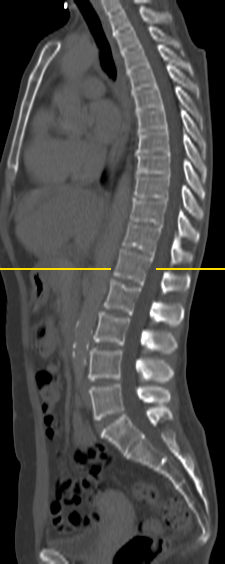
The yellow line on this side view shows where the following axial slice lies.
The line crosses the L1 vertebral body.
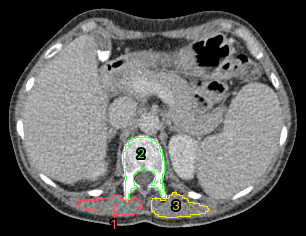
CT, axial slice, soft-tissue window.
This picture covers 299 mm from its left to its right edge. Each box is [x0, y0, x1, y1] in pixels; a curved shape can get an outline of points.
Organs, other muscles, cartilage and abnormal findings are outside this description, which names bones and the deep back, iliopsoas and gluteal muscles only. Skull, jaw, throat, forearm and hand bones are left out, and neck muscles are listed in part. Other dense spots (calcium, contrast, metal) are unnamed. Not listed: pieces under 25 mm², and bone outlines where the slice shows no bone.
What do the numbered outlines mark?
1: right deep back muscles
2: L1 vertebra
3: left deep back muscles
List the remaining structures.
Left 9th rib: [272, 74, 277, 87]
Left 10th rib: [280, 128, 285, 145]
Left 11th rib: [232, 188, 251, 199]
Left 12th rib: [189, 192, 199, 197]
Right 8th rib: [44, 45, 58, 57]
Right 9th rib: [26, 78, 33, 90]
Right 10th rib: [17, 121, 22, 137]
Right 11th rib: [41, 175, 54, 187]
Right 12th rib: [89, 191, 102, 194]